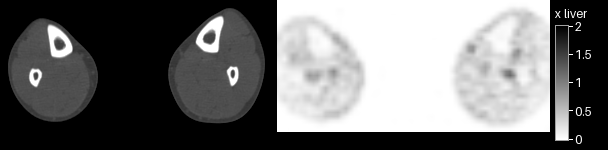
[18F]FDG PET/CT, axial view (bone window); left: CT; right: PET, darker meaning more uptake.
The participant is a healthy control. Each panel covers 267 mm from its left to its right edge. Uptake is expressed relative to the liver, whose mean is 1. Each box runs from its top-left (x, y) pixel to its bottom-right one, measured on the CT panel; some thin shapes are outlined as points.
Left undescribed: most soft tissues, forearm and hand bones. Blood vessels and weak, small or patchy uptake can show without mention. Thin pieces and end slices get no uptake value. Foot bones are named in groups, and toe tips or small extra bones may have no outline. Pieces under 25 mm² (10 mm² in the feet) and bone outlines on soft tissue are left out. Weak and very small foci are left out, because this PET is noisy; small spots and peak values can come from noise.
Lower legs.
Outlined structures:
Left fibula: (226, 65) to (238, 86)
Right fibula: (28, 67) to (42, 87)
Left tibia: (196, 15) to (224, 54); mean uptake 0.3 times the liver's
Right tibia: (47, 24) to (72, 59); mean uptake 0.4 times the liver's